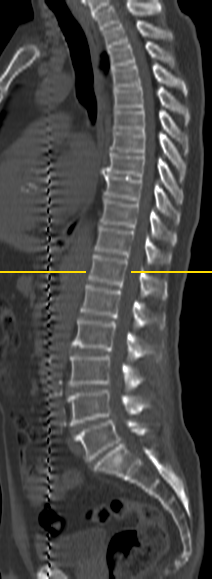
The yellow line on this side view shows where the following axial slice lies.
The line runs through the body of T12.
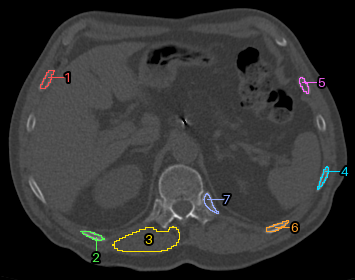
Transverse CT slice, bone window.
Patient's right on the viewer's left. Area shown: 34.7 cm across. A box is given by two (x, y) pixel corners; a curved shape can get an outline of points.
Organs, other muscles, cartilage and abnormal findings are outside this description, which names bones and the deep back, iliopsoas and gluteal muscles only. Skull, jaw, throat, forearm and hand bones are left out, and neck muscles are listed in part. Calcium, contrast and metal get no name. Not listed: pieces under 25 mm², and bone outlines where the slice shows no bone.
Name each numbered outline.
1: right rib
2: right rib
3: right deep back muscles
4: left rib
5: left rib
6: left rib
7: left rib
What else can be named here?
T12 vertebra: (157, 164)-(211, 226)
Left deep back muscles: (189, 223)-(259, 251)
Right ribs: (26, 114)-(34, 129) and (29, 177)-(45, 202) and (145, 200)-(161, 220)
Left rib: (316, 115)-(324, 129)